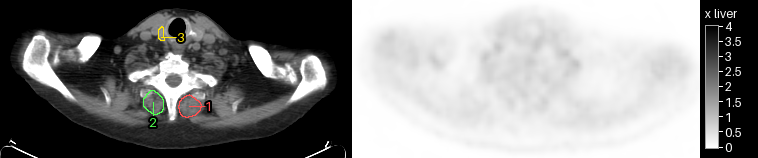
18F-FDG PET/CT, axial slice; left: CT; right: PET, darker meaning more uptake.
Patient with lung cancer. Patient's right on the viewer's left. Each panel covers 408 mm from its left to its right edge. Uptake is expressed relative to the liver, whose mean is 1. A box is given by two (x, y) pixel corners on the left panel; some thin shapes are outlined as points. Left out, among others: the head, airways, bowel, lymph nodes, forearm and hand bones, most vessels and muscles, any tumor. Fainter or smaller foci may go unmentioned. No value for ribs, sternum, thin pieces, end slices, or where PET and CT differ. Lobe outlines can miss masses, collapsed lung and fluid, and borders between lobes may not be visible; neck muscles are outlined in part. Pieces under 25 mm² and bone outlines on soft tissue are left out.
Lower neck and top of the chest.
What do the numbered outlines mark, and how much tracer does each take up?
1: left paraspinal muscles, about 0.6 x liver
2: right paraspinal muscles, about 0.5 x liver
3: right lobe of the thyroid
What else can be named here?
Left lobe of the thyroid: (195, 29)-(202, 40)
Left clavicle: (251, 47)-(296, 82)
Right clavicle: (53, 38)-(98, 63)
Left scapula: (292, 57)-(324, 99); about 0.6 x liver
Right scapula: outline (38, 36) (47, 41) (47, 61) (70, 95) (25, 68) (25, 54); about 0.6 x liver
Vertebrae (parts of three levels): (160, 54)-(188, 72) and outline (162, 69) (169, 71) (164, 82) (171, 88) (181, 84) (183, 78) (179, 73) (183, 71) (189, 77) (205, 81) (203, 87) (193, 87) (177, 98) (173, 119) (169, 117) (164, 94) (154, 85) (144, 84) (141, 80) (145, 76) (158, 75) and (141, 91)-(147, 96) and (197, 94)-(203, 98); about 0.6 x liver
Right rib: (129, 70)-(150, 81)
Left rib: (198, 74)-(215, 85)